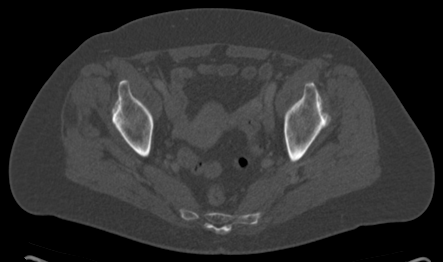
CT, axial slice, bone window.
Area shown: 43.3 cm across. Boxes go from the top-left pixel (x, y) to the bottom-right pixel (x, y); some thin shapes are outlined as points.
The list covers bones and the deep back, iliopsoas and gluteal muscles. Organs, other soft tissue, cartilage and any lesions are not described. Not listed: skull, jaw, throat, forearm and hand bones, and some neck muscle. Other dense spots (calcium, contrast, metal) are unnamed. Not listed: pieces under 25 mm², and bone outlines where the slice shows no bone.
The slice passes through the pelvis.
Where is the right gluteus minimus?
Outline (99, 83) (106, 86) (110, 119) (123, 143) (108, 134) (94, 108).
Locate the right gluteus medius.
At (68, 81) to (104, 149) and (117, 153) to (132, 166).
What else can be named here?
Right iliac bone and acetabulum: (111, 80) to (153, 156)
Left iliopsoas muscle: (276, 61) to (320, 109)
Right gluteus maximus: outline (68, 137) (108, 163) (126, 170) (139, 183) (160, 195) (178, 219) (168, 222) (143, 206) (119, 199) (71, 176) (65, 156)
Right iliopsoas muscle: (116, 63) to (160, 112)
Sacrum: (202, 212) to (260, 233) and (179, 209) to (194, 219)
Left gluteus medius: (305, 81) to (372, 172)
Left gluteus maximus: outline (371, 141) (375, 144) (378, 161) (377, 176) (372, 180) (314, 203) (289, 219) (265, 222) (271, 210) (291, 192) (337, 167)
Left iliac bone and acetabulum: (284, 81) to (327, 162)
Left gluteus minimus: (318, 81) to (340, 145)